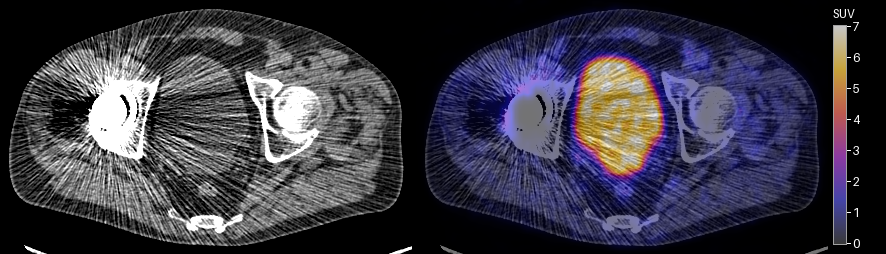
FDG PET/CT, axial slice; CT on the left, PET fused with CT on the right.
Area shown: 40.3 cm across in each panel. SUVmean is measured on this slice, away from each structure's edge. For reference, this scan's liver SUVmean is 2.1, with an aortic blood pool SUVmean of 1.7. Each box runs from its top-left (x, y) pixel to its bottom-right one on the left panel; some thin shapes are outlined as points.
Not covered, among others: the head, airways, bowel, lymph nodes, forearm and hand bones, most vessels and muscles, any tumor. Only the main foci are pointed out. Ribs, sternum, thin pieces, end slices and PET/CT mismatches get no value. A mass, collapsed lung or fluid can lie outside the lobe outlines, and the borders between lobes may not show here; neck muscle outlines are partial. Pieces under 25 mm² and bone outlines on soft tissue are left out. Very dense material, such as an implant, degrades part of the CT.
Pelvis.
[{"structure": "urinary bladder", "location": "(163, 58) to (245, 132)", "uptake": "peak above SUV 7, the top of the scale"}, {"structure": "left external iliac or femoral artery", "location": "(279, 52) to (292, 65)"}, {"structure": "right femoral artery", "location": "(122, 55) to (130, 66)"}, {"structure": "left external iliac or femoral vein", "location": "(265, 57) to (278, 69)"}, {"structure": "right external iliac or femoral vein", "location": "(130, 61) to (144, 73)"}, {"structure": "left gluteus maximus", "location": "(248, 158) to (374, 226)", "uptake": "SUVmean 0.6"}, {"structure": "right gluteus maximus", "location": "(42, 155) to (167, 225)", "uptake": "SUVmean 0.6"}, {"structure": "left gluteus medius", "location": "(333, 124) to (371, 160)", "uptake": "SUVmean 0.9"}, {"structure": "right gluteus medius", "location": "(30, 115) to (66, 148)", "uptake": "SUVmean 0.6"}, {"structure": "left gluteus minimus", "location": "outline (344, 100) (348, 105) (343, 122) (335, 130) (329, 142) (322, 145) (322, 141) (332, 126)"}, {"structure": "left iliopsoas", "location": "(287, 58) to (329, 80)", "uptake": "SUVmean 0.8"}, {"structure": "right iliopsoas", "location": "(78, 55) to (118, 74)", "uptake": "SUVmean 0.9"}, {"structure": "left hip bone around the acetabulum", "location": "(245, 72) to (317, 162)", "uptake": "SUVmean 0.7"}, {"structure": "right hip bone", "location": "(90, 75) to (158, 159)", "uptake": "SUVmean 0.6"}, {"structure": "sacrum", "location": "outline (170, 209) (174, 209) (177, 212) (175, 216) (182, 220) (196, 215) (215, 215) (226, 223) (239, 214) (241, 219) (228, 223) (221, 231) (216, 231) (214, 226) (198, 226) (190, 230) (184, 220) (176, 221) (168, 214)", "uptake": "SUVmean 0.5"}, {"structure": "left femur", "location": "(273, 84) to (320, 133)", "uptake": "SUVmean 0.4"}, {"structure": "right femur", "location": "(89, 91) to (126, 130)", "uptake": "SUVmean 0.2"}]
Increased uptake in or close to the urinary bladder lies at (160, 58) to (245, 166); peak above SUV 7, the top of the scale.
There is increased uptake at (190, 162) to (226, 174) (peak SUV 6.9 in this picture).